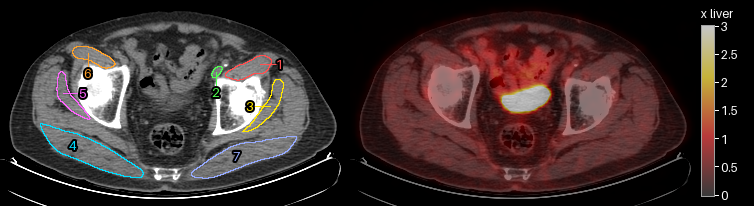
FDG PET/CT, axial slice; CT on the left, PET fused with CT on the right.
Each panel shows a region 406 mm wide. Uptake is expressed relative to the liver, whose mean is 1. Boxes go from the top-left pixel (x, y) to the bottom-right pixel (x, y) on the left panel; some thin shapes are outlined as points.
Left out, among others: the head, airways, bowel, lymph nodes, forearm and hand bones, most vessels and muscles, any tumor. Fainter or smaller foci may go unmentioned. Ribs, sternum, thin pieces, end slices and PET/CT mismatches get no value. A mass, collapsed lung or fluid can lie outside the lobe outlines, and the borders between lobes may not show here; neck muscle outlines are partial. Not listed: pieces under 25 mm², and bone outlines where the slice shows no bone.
Pelvis.
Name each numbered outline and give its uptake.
1: left iliopsoas, mean uptake 0.4 times the liver's
2: left external iliac or femoral vein
3: left gluteus minimus, mean uptake 0.4 times the liver's
4: right gluteus maximus, mean uptake 0.4 times the liver's
5: right gluteus minimus, mean uptake 0.5 times the liver's
6: right iliopsoas, mean uptake 0.5 times the liver's
7: left gluteus maximus, mean uptake 0.4 times the liver's
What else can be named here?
Urinary bladder: (171, 99) to (178, 102)
Left external iliac or femoral artery: (221, 60) to (228, 67)
Right external iliac or femoral artery: (113, 51) to (121, 58)
Right external iliac or femoral vein: (120, 56) to (127, 64)
Left gluteus medius: (254, 84) to (304, 138); mean uptake 0.4 times the liver's
Right gluteus medius: (32, 73) to (71, 128); mean uptake 0.4 times the liver's
Left ilium and acetabulum: (213, 76) to (264, 134); mean uptake 0.2 times the liver's
Right ilium and acetabulum: (78, 66) to (128, 127); mean uptake 0.4 times the liver's
Coccyx or lowest sacrum: (154, 168) to (179, 179)
Increased uptake in or close to the urinary bladder lies at (151, 85) to (200, 112); peak above 3 times the liver's mean, the top of the scale.